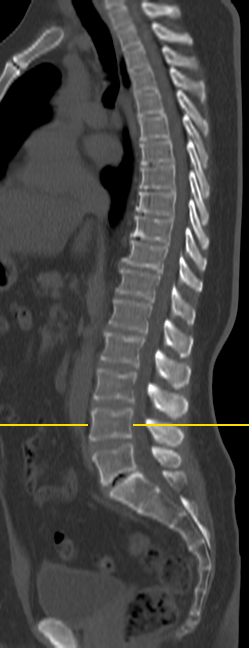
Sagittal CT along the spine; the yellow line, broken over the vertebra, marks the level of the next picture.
The slice is at L4.
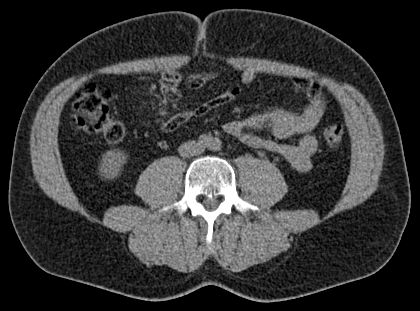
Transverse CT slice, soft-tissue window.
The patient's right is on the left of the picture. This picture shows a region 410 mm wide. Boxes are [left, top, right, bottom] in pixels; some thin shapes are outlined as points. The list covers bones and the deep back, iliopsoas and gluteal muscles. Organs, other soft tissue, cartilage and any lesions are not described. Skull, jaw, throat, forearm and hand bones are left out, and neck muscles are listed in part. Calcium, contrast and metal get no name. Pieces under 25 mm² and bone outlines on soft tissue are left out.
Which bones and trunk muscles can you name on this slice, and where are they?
Labeled structures:
L4 vertebra: outline 203,157 225,160 233,170 236,195 257,208 240,210 232,204 230,212 218,213 213,220 210,241 207,239 207,220 200,213 192,215 188,206 185,210 177,206 186,195 187,170 194,160
Left deep back muscles: [217, 216, 286, 269]
Right deep back muscles: [132, 216, 205, 269]
Left psoas: [237, 156, 283, 204]
Right psoas: [137, 157, 183, 202]